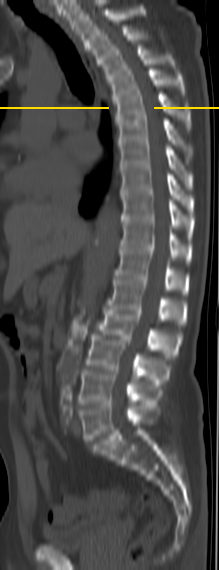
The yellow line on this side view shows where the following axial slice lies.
The line runs through the body of T6.
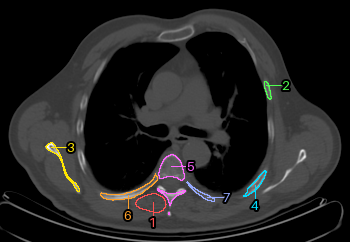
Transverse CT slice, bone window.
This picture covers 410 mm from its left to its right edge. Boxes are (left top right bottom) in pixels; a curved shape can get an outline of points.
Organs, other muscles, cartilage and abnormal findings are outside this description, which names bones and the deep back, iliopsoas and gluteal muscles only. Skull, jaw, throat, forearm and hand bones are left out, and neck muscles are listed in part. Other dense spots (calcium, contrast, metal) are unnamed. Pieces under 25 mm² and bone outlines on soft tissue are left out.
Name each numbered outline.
1: right deep back muscles
2: left 4th rib
3: right scapula
4: left 6th rib
5: T6 vertebra
6: right 7th rib
7: left 7th rib
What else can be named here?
Part of T7: (158 186 164 190)
Left 3rd rib: (248 50 256 63)
Left 5th rib: (268 119 273 142)
Right 3rd rib: (94 60 105 81)
Right 4th rib: (81 95 86 109)
Right 5th rib: (77 120 82 134)
Right 6th rib: (78 150 85 173)
Sternum: (158 24 194 41)
Left scapula: outline 301,149 305,151 305,158 295,165 281,182 263,192 266,188 277,183 283,177 286,171 295,163
Left deep back muscles: (174 195 208 214)